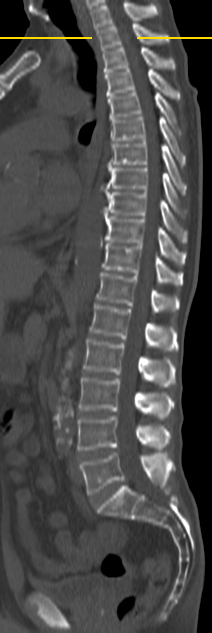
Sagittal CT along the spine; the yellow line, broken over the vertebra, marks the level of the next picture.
The line runs through the body of T2.
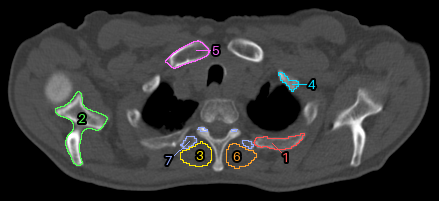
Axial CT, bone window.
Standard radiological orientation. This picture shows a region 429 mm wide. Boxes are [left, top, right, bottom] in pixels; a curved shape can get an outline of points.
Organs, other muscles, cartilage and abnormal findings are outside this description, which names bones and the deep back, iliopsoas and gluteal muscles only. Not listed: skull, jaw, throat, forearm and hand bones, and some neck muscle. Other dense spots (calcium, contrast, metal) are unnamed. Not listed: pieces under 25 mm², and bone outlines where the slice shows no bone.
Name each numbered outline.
1: left 3rd rib
2: right scapula
3: right deep back muscles
4: left 1st rib
5: right clavicle
6: left deep back muscles
7: T3 vertebra
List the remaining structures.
T2 vertebra: [200, 98, 237, 123] and outline 197,130 208,132 214,138 224,138 229,130 241,132 222,149 221,169 217,171 212,168 215,162 214,149 204,137 197,134
Left 2nd rib: [303, 103, 316, 123]
Right 1st rib: [143, 76, 159, 92]
Right 2nd rib: [128, 109, 139, 126]
Right 3rd rib: [142, 128, 188, 148]
Left clavicle: [228, 38, 264, 62]
Left humerus: [369, 82, 386, 100]
Right humerus: [44, 70, 76, 108]
Left scapula: [333, 87, 382, 165]